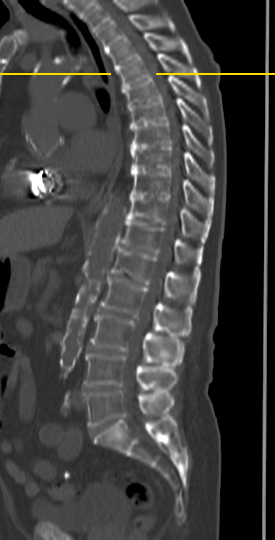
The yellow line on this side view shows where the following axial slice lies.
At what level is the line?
The slice is at T5.
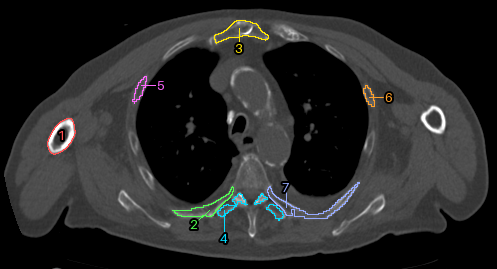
CT, axial slice, bone window.
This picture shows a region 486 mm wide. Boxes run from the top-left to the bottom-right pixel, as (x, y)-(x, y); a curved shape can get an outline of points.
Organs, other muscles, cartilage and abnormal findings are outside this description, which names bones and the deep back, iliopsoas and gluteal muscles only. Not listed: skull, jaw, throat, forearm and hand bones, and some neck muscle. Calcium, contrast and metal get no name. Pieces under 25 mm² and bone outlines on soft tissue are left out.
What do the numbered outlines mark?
1: right humerus
2: right 6th rib
3: sternum
4: T6 vertebra
5: right 3rd rib
6: left 4th rib
7: left 6th rib
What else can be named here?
T5 vertebra: (234, 153)-(268, 187) and (248, 211)-(256, 236)
Left 2nd rib: (280, 25)-(308, 41)
Left 3rd rib: (326, 45)-(344, 59)
Left 5th rib: (363, 131)-(374, 155)
Right 2nd rib: (163, 36)-(193, 59)
Right 4th rib: (129, 131)-(137, 155)
Right 5th rib: (140, 167)-(153, 189)
Left humerus: (421, 105)-(445, 134)
Left scapula: outline (379, 193) (384, 195) (385, 203) (377, 213) (366, 213) (352, 221) (339, 234) (333, 233) (333, 229) (357, 216)
Right scapula: outline (122, 189) (154, 219) (170, 224) (163, 227) (140, 209) (127, 210) (118, 200) (118, 194)
Left deep back muscles: (257, 213)-(285, 233)
Right deep back muscles: (214, 211)-(245, 232)